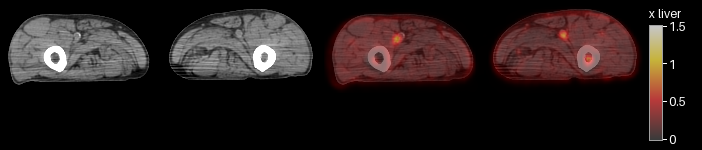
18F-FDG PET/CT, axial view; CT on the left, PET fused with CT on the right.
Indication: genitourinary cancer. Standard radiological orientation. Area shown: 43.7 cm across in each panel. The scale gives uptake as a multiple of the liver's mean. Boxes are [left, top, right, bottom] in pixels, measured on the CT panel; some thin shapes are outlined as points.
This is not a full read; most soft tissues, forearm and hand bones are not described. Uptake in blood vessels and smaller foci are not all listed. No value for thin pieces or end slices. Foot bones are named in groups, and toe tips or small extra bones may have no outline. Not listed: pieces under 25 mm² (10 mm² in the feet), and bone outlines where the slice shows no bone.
Thighs.
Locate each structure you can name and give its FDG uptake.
Anatomy and uptake:
- Left femur: [253, 44, 275, 71]; mean uptake 0.3 times the liver's
- Right femur: [43, 45, 66, 71]; mean uptake 0.2 times the liver's